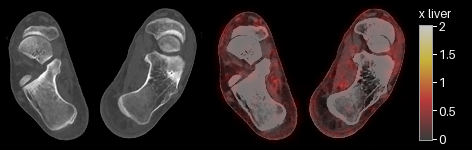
PET/CT with FDG, axial slice (bone window); left: CT; right: fused PET/CT.
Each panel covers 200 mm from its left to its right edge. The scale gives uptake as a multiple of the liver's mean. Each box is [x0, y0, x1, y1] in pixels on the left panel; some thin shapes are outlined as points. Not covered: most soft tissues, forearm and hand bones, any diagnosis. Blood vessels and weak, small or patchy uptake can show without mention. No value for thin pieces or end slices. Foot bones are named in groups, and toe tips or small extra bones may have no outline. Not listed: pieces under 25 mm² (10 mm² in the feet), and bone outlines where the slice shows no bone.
The slice passes through the ankles or feet.
On this slice:
Left tarsal bones: [119, 16, 186, 123]; mean uptake 0.1 times the liver's
Right tarsal bones: [18, 23, 75, 131]; mean uptake 0.1 times the liver's